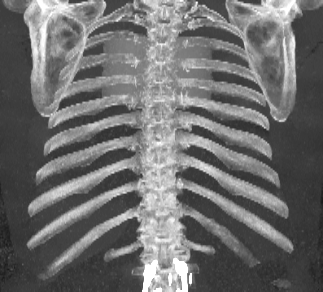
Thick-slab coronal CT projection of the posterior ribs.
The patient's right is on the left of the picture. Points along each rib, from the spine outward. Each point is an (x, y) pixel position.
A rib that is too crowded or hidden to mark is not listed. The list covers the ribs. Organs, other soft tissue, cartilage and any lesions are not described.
Right 1st rib: (137, 9) (116, 11)
Right 2nd rib: (135, 20) (93, 28)
Right 3rd rib: (133, 37) (112, 35) (91, 42)
Right 4th rib: (131, 59) (110, 58) (89, 61)
Right 5th rib: (130, 80) (109, 81) (88, 83)
Right 6th rib: (129, 99) (108, 101) (87, 107)
Right 7th rib: (128, 118) (107, 122) (86, 132)
Right 8th rib: (128, 142) (108, 146) (87, 157)
Right 9th rib: (129, 163) (108, 170) (88, 182)
Right 10th rib: (130, 186) (109, 195) (89, 208)
Right 11th rib: (131, 213) (111, 223) (91, 236)
Right 12th rib: (134, 246) (114, 253)
Left 1st rib: (195, 11) (215, 15)
Left 2nd rib: (193, 24) (214, 24) (234, 30)
Left 3rd rib: (190, 41) (212, 43) (232, 48)
Left 4th rib: (189, 63) (210, 64) (230, 67)
Left 5th rib: (188, 84) (209, 84) (229, 88)
Left 6th rib: (187, 100) (208, 104) (228, 111)
Left 7th rib: (186, 118) (207, 123) (228, 135)
Left 8th rib: (187, 139) (207, 144) (229, 158)
Left 9th rib: (187, 161) (208, 169) (229, 184)
Left 10th rib: (188, 184) (209, 194) (231, 208)
Left 11th rib: (189, 211) (211, 226) (233, 243)
Left 12th rib: (192, 245) (213, 250)